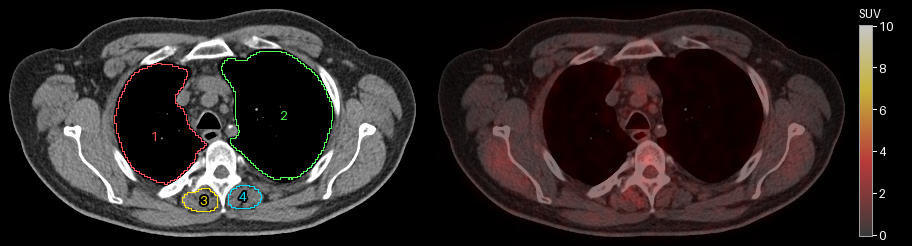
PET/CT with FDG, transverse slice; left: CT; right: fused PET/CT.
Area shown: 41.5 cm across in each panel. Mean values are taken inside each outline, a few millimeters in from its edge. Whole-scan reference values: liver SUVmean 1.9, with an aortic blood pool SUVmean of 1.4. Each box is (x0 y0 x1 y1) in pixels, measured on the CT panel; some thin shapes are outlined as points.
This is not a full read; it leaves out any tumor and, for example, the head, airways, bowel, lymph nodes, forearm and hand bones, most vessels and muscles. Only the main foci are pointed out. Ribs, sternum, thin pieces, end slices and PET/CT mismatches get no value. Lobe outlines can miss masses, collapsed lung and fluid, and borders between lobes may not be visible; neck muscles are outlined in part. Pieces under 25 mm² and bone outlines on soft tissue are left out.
Thoracic level.
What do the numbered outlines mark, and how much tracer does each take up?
1: right upper lobe, SUVmean about 0.5, well below the liver
2: left upper lobe, SUVmean about 0.5, well below the liver
3: right deep back muscles, SUVmean about 1.5
4: left deep back muscles, SUVmean about 0.8
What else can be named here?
Left lower lobe: (279 178 290 180)
Left scapula: outline 364,123 374,127 373,133 361,139 356,157 345,170 335,177 331,184 330,194 324,197 331,179 353,158 358,144 359,127
Right scapula: outline 67,126 79,126 79,143 83,157 109,184 114,195 121,200 119,202 108,198 104,182 82,160 76,140 64,132
Sternum: (187 39 232 59)
Vertebra: (188 141 240 204); SUVmean about 1.8
Right ribs: (141 51 163 63) and (114 152 135 180) and outline 199,160 202,160 202,167 188,175 187,183 182,185 180,190 162,196 162,189 174,183
Left ribs: (259 40 280 48) and outline 321,69 329,75 334,83 338,97 338,114 322,80 and (307 152 331 182)